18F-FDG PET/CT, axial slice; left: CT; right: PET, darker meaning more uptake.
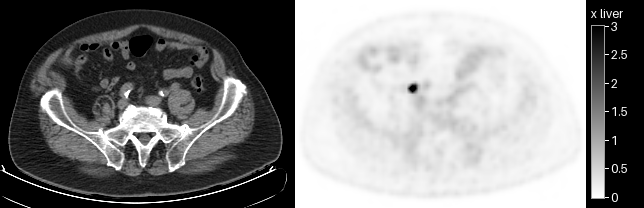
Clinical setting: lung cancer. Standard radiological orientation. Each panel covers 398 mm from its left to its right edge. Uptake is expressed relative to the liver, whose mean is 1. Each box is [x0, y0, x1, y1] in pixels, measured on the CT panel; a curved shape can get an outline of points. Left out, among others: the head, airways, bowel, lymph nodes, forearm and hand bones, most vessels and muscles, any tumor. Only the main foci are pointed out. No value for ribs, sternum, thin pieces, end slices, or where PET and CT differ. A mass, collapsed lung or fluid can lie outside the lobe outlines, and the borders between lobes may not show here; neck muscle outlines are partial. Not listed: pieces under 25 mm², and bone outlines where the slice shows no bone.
The slice passes through the pelvis.
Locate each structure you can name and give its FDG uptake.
On this slice:
Left iliac artery: [159, 84, 178, 96]
Right iliac artery: [120, 83, 132, 96]
Left iliac vein: [145, 96, 161, 106]
Right iliac vein: [118, 98, 126, 108]
Left deep back muscles: [148, 150, 165, 173]; mean uptake 0.3 times the liver's
Right deep back muscles: [124, 151, 139, 174]; mean uptake 0.4 times the liver's
Left gluteus maximus: [186, 155, 225, 172]; mean uptake 0.2 times the liver's
Right gluteus maximus: [80, 168, 107, 176]
Left gluteus medius: [190, 101, 252, 157]; mean uptake 0.2 times the liver's
Right gluteus medius: [40, 119, 102, 162]; mean uptake 0.3 times the liver's
Left psoas: [167, 90, 193, 117]; mean uptake 0.2 times the liver's
Left iliacus: outline 220,89 222,89 223,96 217,113 207,121 196,125 190,124 188,119 191,116 200,110 212,107; mean uptake 0.2 times the liver's
Right iliopsoas: [65, 101, 111, 130]; mean uptake 0.3 times the liver's
Left ilium: outline 226,78 238,80 244,86 244,92 236,107 227,117 198,136 187,149 183,164 170,171 166,158 167,152 181,138 186,126 190,129 198,128 218,113 224,98; mean uptake 0.5 times the liver's
Right ilium: outline 55,89 60,93 67,116 76,126 87,132 101,130 105,139 122,153 123,160 119,169 109,165 105,155 92,142 56,123 42,108 42,97; mean uptake 0.5 times the liver's
Sacrum: [104, 109, 184, 159]; mean uptake 0.5 times the liver's
Further areas of uptake in the abdomen or pelvis: [114, 84, 121, 92]; peak above 3 times the liver's mean, the top of the scale.